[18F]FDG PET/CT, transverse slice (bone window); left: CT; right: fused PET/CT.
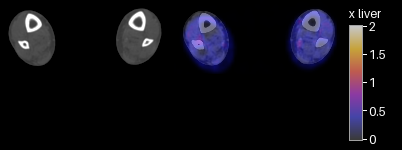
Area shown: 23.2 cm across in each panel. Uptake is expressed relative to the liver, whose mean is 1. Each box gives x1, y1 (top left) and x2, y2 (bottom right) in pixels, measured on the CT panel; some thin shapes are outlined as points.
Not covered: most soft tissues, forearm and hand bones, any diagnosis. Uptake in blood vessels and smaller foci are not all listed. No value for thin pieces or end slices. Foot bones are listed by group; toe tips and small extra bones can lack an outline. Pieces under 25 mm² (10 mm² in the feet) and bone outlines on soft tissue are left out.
Lower legs.
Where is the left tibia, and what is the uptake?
At x1=128 y1=10 x2=146 y2=31; about 0.1 x liver.
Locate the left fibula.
At x1=142 y1=37 x2=152 y2=46.
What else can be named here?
Right tibia: x1=24 y1=13 x2=41 y2=32; about 0.2 x liver
Right fibula: x1=18 y1=40 x2=29 y2=49